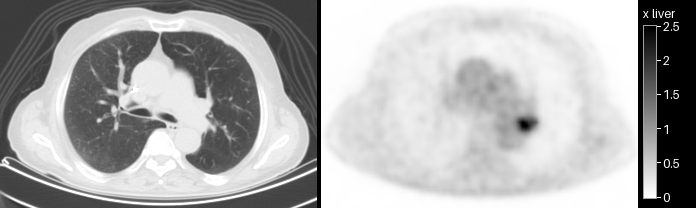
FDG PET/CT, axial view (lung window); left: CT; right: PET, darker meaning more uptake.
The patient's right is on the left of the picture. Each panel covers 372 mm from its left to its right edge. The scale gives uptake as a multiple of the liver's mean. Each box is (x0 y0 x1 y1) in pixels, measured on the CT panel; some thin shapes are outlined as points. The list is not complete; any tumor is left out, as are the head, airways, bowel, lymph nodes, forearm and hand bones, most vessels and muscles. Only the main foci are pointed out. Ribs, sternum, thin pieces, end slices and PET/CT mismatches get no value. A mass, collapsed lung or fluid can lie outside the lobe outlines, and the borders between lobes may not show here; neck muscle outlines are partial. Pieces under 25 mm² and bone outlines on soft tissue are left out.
Thoracic level.
Lower lobe of the left lung (186 146 235 174): about 0.2 x liver. Lower lobe of the right lung outline 143,119 156,119 165,126 151,131 139,157 131,165 115,172 102,172 84,161 82,158 105,155 121,148 129,128: about 0.3 x liver. The upper lobe of the left lung is at (160 31 259 165), about 0.2 x liver. Upper lobe of the right lung, (64 31 158 157), about 0.2 x liver. Aorta (134 61 168 92) and (175 127 200 152): about 0.8 x liver. Pulmonary artery (159 76 205 129): about 0.8 x liver away from the focus. The left paraspinal muscles are at (165 172 190 187), about 0.4 x liver. Right paraspinal muscles (131 172 156 185): about 0.5 x liver. Left scapula at (254 135 287 167). Right scapula at outline 35,134 40,134 47,138 57,157 72,168 69,169 60,163 48,146 38,142 34,138. Sternum: (150 20 181 31). The vertebrae (parts of two levels) are at (147 132 175 155) and (148 159 155 164) and (166 160 173 163) and (146 163 175 175). Right ribs: (57 78 68 117) and (133 152 146 170) and (78 164 107 181). Left ribs at (255 89 266 151) and (176 153 181 164) and (202 174 224 184).
A focus of increased uptake lies at the edge of the pulmonary artery, at (199 118 215 131); peak above the display maximum of 2.5 x liver.